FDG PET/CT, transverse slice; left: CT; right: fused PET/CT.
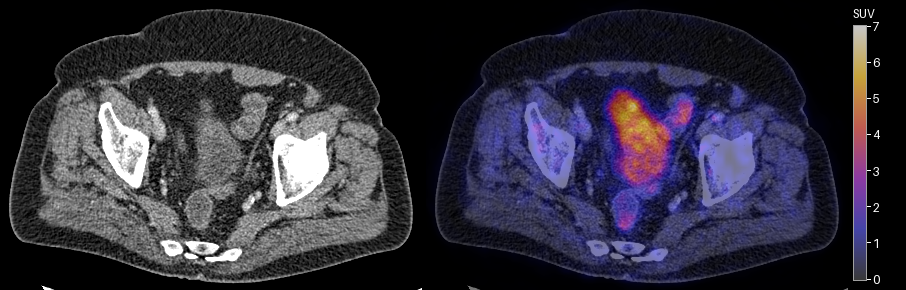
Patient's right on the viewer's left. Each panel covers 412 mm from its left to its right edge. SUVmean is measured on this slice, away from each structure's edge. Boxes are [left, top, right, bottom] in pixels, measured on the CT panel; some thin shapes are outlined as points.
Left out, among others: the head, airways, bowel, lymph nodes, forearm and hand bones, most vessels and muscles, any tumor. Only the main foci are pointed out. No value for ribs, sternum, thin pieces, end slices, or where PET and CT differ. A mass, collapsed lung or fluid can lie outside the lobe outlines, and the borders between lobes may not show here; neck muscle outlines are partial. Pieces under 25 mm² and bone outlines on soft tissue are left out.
The slice passes through the pelvis.
The urinary bladder is at [198, 119, 241, 168], peak SUV 5.7 in this picture. Left external iliac or femoral artery: [286, 111, 298, 121]. Right external iliac artery at [148, 104, 158, 118]. The left external iliac or femoral vein is at [271, 119, 285, 135]. Right external iliac vein: [154, 118, 165, 140]. Left gluteus maximus [242, 210, 384, 267]: SUVmean 0.5. Right gluteus maximus, [43, 182, 161, 258], SUVmean 0.5. The left gluteus medius is at [299, 148, 376, 215], SUVmean 0.7. Right gluteus medius, [49, 110, 90, 184], SUVmean 0.8. Left gluteus minimus, outline 339,139 346,139 350,144 346,174 326,194 308,201 333,167, SUVmean 0.8. Right gluteus minimus, outline 85,102 90,102 95,110 93,135 96,146 112,165 116,177 100,169 80,143 79,113, SUVmean 1.0. Left iliopsoas, [288, 111, 338, 137], SUVmean 1.0. The right iliopsoas is at [102, 88, 150, 134], SUVmean 0.8. Left ilium and acetabulum, [273, 131, 327, 206], SUVmean 0.9. The right ilium and acetabulum are at [99, 102, 148, 186], SUVmean 1.4. Sacrum [185, 241, 241, 261] and [162, 241, 182, 255]: SUVmean 0.9.
On PET there is increased uptake at [186, 95, 241, 152] and [207, 160, 212, 166], in or next to the urinary bladder (highest among them: peak SUV 6.4 in this picture).